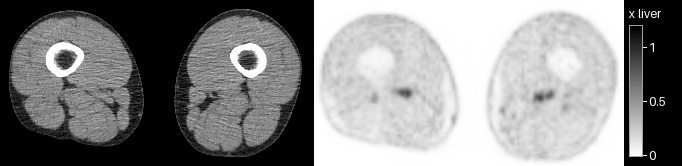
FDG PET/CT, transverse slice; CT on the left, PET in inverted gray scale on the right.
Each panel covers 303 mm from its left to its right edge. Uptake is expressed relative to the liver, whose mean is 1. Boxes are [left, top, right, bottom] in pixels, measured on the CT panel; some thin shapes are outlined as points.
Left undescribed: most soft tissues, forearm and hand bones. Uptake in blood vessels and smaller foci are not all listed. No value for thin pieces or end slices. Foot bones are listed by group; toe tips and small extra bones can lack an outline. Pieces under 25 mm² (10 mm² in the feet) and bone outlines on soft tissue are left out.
The slice passes through the thighs.
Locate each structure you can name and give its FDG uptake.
| Structure | Location | Uptake |
|---|---|---|
| left femur | [230, 43, 266, 78] | about 0.1 x liver |
| right femur | [45, 42, 83, 77] | about 0.1 x liver |